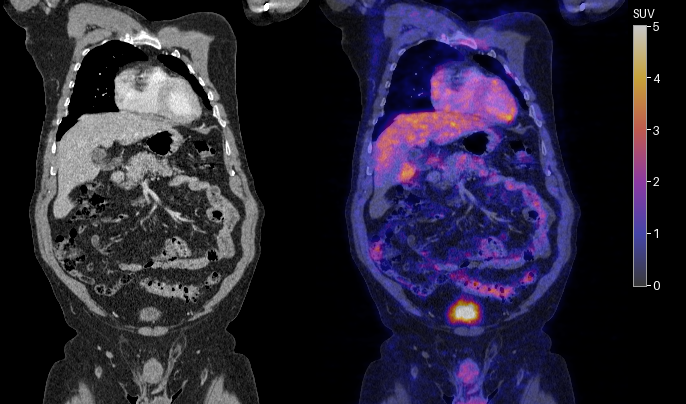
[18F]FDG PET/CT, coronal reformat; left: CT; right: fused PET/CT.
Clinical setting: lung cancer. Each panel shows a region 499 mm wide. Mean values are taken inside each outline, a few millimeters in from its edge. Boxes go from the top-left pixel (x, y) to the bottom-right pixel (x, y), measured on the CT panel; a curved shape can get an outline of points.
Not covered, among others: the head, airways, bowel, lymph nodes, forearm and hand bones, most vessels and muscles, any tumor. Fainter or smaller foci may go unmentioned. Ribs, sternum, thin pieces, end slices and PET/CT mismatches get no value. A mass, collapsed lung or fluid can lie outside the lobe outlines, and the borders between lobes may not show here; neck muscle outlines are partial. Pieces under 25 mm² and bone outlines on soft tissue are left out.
The plane lies in the front part of the trunk.
| Structure | Location | Uptake |
|---|---|---|
| bladder | (140, 307) to (158, 319) | peak above the display maximum of SUV 5 |
| gallbladder | (90, 147) to (105, 161) | mean SUV 0.8 |
| liver | outline (121, 111) (152, 116) (170, 126) (160, 128) (128, 144) (121, 144) (116, 138) (112, 141) (111, 146) (97, 144) (89, 153) (92, 163) (99, 167) (97, 173) (92, 179) (80, 182) (69, 190) (67, 198) (73, 206) (67, 214) (56, 218) (53, 214) (53, 203) (58, 193) (57, 145) (63, 134) (84, 114) (117, 113) | mean SUV 2.1 |
| lower lobe of the right lung | (56, 123) to (73, 138) | - |
| middle lobe of the right lung | (59, 71) to (117, 126) | mean SUV 0.5 |
| upper lobe of the left lung | outline (160, 55) (175, 57) (184, 64) (187, 71) (203, 89) (210, 107) (205, 105) (204, 99) (194, 90) (190, 81) (184, 75) (172, 70) (159, 60) (158, 56) | mean SUV 0.4 |
| upper lobe of the right lung | (76, 41) to (146, 81) | mean SUV 0.4 |
| pancreas | (122, 152) to (179, 189) | mean SUV 1.3 |
| stomach with its contents | (145, 127) to (182, 157) | mean SUV 0.4 |
| heart muscle | (157, 77) to (201, 124) | mean SUV 2.0 |
| right atrium | (112, 68) to (135, 111) | mean SUV 2.0 |
| left ventricle | (169, 84) to (195, 118) | mean SUV 2.1 |
| right ventricle | (134, 67) to (170, 115) | mean SUV 1.8 |
| sternum | (130, 31) to (159, 48) | - |
| right ribs | (82, 48) to (89, 54) and (74, 62) to (79, 70) and (69, 81) to (73, 86) and (65, 98) to (69, 105) and (56, 117) to (61, 123) and (51, 143) to (54, 152) and (51, 167) to (54, 174) | - |
| left ribs | (171, 50) to (179, 56) and (188, 65) to (193, 73) and (199, 77) to (203, 85) and (207, 91) to (212, 99) and (213, 106) to (218, 116) and (218, 119) to (224, 126) and (226, 142) to (229, 154) | - |